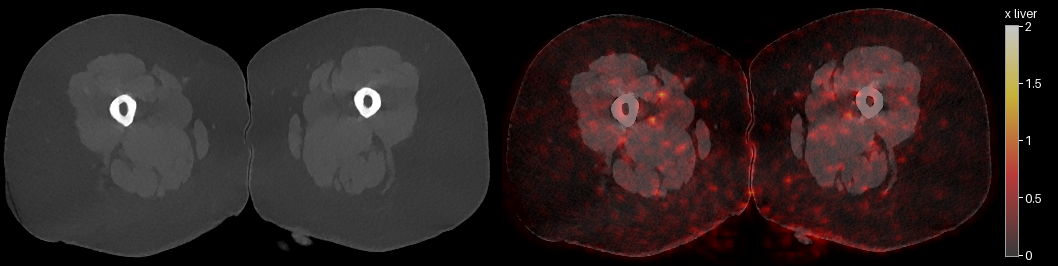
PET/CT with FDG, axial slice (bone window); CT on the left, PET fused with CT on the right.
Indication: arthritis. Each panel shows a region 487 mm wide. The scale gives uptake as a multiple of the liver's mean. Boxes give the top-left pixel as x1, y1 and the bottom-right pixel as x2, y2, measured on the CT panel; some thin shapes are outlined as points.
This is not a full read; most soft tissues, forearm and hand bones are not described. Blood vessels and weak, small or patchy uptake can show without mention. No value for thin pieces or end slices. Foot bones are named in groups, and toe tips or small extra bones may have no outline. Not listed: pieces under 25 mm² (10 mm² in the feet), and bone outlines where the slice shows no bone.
Thighs.
| Structure | Location | Uptake |
|---|---|---|
| left femur | x1=355 y1=84 x2=381 y2=117 | mean uptake 0.2 times the liver's |
| right femur | x1=109 y1=92 x2=135 y2=126 | mean uptake 0.3 times the liver's |